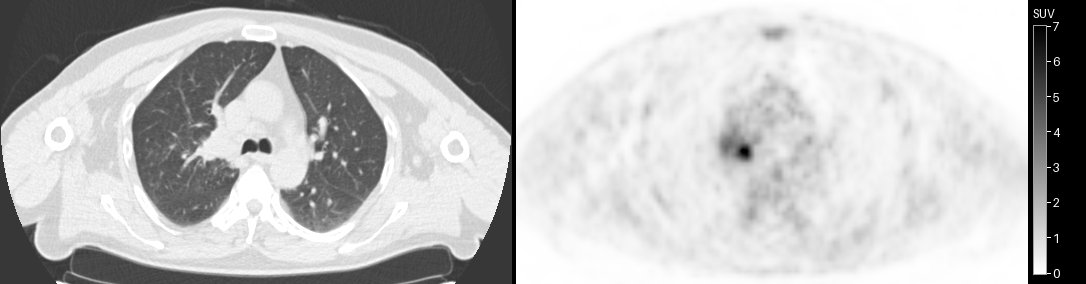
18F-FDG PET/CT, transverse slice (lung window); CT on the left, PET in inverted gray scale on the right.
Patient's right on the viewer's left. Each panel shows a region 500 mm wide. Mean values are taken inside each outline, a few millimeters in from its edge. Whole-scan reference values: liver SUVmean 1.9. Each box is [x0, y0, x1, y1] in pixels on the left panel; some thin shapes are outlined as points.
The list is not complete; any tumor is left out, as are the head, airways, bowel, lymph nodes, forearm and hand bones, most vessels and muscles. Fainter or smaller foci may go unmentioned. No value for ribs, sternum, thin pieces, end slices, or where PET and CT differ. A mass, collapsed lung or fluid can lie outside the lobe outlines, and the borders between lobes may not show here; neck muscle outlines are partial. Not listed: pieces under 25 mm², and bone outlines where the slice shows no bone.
Thoracic level.
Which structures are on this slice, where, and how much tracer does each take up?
The lower lobe of the left lung is at [280, 173, 364, 232], mean SUV 0.7, well below the liver. Lower lobe of the right lung [155, 182, 234, 226]: mean SUV 0.5, well below the liver. Upper lobe of the left lung, [281, 45, 387, 200], mean SUV 0.4, well below the liver. Upper lobe of the right lung, [132, 41, 274, 204], mean SUV 0.5, well below the liver. Aorta [244, 82, 282, 121] and [271, 148, 305, 187]: mean SUV 1.3, below the liver. The pulmonary artery is at [288, 128, 294, 138]. Left paraspinal muscles [257, 222, 290, 251]: mean SUV 0.8. Right paraspinal muscles [211, 221, 247, 246]: mean SUV 0.8. Left humerus [441, 131, 468, 161]: mean SUV 1.0. Right humerus, [45, 117, 72, 149], mean SUV 0.8. Left scapula: outline 401,201 406,203 406,208 400,216 385,225 367,242 349,251 340,251 345,244 361,243 371,237 387,222 396,205. Right scapula at outline 104,195 110,197 117,213 136,235 145,240 158,241 162,246 156,247 135,236 104,207 102,204. The sternum is at [242, 25, 275, 40]. Vertebrae (parts of two levels) [237, 167, 273, 198] and outline 241,196 248,198 245,201 247,214 238,217 225,229 221,229 221,222 235,208 240,206 and [260, 198, 285, 231] and [246, 219, 256, 241]: mean SUV 1.8. Right ribs at [146, 64, 174, 89] and [123, 105, 134, 124] and [124, 139, 131, 166] and outline 135,187 142,191 160,223 169,230 177,232 177,234 167,231 165,227 158,224 147,214 138,200 and [212, 191, 237, 225]. Left ribs at [348, 71, 368, 95] and [385, 118, 394, 137] and [381, 159, 391, 190] and outline 274,194 281,209 309,232 328,233 349,224 351,227 344,235 327,241 292,233 272,205.
Focal uptake in the chest, right of the midline, next to the upper lobe of the right lung, at [204, 127, 240, 161]: peak above the display maximum of SUV 7.